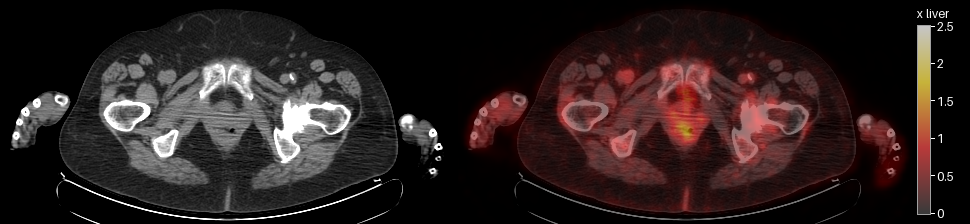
18F-FDG PET/CT, axial view; left: CT; right: fused PET/CT.
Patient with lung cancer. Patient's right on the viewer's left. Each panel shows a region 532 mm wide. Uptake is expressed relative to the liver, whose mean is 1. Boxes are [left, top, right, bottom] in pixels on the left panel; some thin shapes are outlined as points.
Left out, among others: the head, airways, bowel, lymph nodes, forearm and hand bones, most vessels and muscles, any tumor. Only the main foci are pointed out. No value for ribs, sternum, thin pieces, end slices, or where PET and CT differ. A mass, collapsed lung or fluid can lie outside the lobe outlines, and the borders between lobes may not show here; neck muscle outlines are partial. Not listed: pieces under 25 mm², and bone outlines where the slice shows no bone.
Pelvis.
Structures:
Left femoral artery: [290, 73, 295, 80]
Right femoral artery: [159, 73, 163, 78]
Left femoral vein: [280, 74, 288, 82]
Right femoral vein: [166, 72, 173, 80]
Left gluteus maximus: [255, 142, 338, 189]; mean uptake 0.3 times the liver's
Right gluteus maximus: [124, 141, 204, 183]; mean uptake 0.3 times the liver's
Left iliopsoas: [304, 83, 321, 99]; mean uptake 0.2 times the liver's
Right iliopsoas: [137, 83, 154, 101]; mean uptake 0.4 times the liver's
Left ischium: [274, 119, 299, 162]; mean uptake 0.5 times the liver's
Left pubic bone: [227, 64, 252, 99]; mean uptake 0.5 times the liver's
Right pubic bone: [199, 64, 224, 99]; mean uptake 0.6 times the liver's
Right ischium: [153, 130, 177, 157]; mean uptake 0.6 times the liver's
Left femur: [283, 101, 349, 134]; mean uptake 0.3 times the liver's
Right femur: [104, 100, 149, 131]; mean uptake 0.3 times the liver's